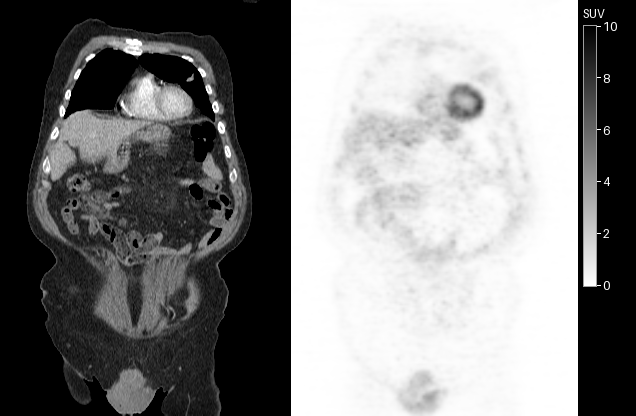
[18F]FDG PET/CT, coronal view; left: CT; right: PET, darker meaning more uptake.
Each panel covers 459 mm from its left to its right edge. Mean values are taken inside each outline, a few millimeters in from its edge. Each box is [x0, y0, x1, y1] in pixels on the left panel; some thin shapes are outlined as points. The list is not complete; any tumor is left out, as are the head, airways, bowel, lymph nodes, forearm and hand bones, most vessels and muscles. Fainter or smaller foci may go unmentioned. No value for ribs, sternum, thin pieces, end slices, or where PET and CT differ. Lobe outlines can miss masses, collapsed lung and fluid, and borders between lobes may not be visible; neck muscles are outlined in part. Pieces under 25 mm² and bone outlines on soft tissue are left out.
The plane lies in the front part of the trunk.
The liver is at [49, 111, 151, 181], mean SUV 1.8. Lower lobe of the left lung at [195, 101, 201, 106]. Middle lobe of the right lung [65, 82, 123, 117]: mean SUV 0.4. Upper lobe of the left lung, outline 143,54 173,56 174,58 185,60 194,67 199,73 203,89 206,92 213,119 198,108 202,101 195,100 194,102 190,92 179,83 163,80 141,65 139,58, mean SUV 0.6. Upper lobe of the right lung [78, 51, 137, 85]: mean SUV 0.4. The stomach with its contents is at outline 151,124 168,127 170,134 165,145 161,149 155,149 147,141 134,140 128,148 128,164 126,168 116,173 104,171 108,156 115,153 119,144 135,131 144,129, mean SUV 1.6. The heart muscle is at [153, 84, 191, 119], mean SUV 4.5. The left ventricle is at [162, 90, 187, 113], mean SUV 3.8. The right ventricle is at [123, 75, 168, 121], mean SUV 1.8. Sternum at [124, 39, 140, 55]. The right ribs are at [86, 54, 93, 61] and [74, 69, 79, 80] and [66, 90, 70, 98] and [60, 107, 64, 115] and [51, 127, 57, 138] and [42, 157, 48, 171]. Left ribs at [182, 56, 191, 61] and [198, 69, 204, 76] and [205, 86, 210, 95] and [212, 103, 218, 111] and [218, 122, 223, 132] and [225, 146, 230, 156] and [230, 169, 235, 181].